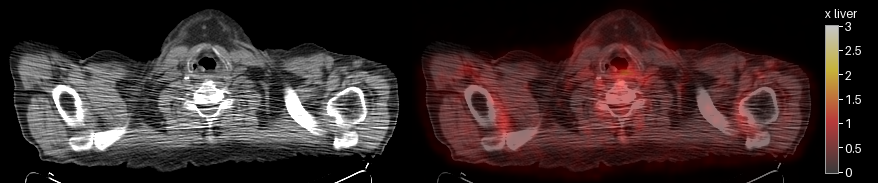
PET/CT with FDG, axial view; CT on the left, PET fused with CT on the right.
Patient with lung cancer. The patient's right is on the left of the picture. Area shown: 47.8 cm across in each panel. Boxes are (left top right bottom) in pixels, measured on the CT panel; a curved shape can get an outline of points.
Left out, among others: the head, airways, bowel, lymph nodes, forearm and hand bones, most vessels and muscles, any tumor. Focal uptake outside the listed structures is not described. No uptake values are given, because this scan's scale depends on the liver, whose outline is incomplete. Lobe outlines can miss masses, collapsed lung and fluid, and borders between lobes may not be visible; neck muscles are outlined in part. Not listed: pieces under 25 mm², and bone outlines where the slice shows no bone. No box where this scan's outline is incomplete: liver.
Level of the lower cervical spine.
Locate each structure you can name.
Left deep back muscles (part) at (218 114 238 136). The right deep back muscles (part) are at (177 116 200 138). The left clavicle is at (287 92 325 133). The right clavicle is at (95 129 124 148). The left humerus is at (327 86 365 127). The right humerus is at (51 84 84 125). Left scapula: (329 120 356 146). Right scapula: (70 128 95 149). Cervical vertebrae (parts of two levels) at (194 81 229 102) and outline 226,99 233,100 231,106 220,109 218,114 208,123 206,118 195,109 186,106 186,103 189,102 203,114 213,115.